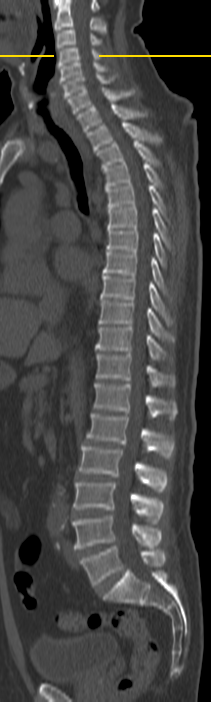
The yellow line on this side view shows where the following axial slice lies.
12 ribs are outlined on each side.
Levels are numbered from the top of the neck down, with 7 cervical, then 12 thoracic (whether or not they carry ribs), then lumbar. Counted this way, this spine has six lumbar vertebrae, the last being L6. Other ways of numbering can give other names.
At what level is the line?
The line crosses the C4 vertebral body.
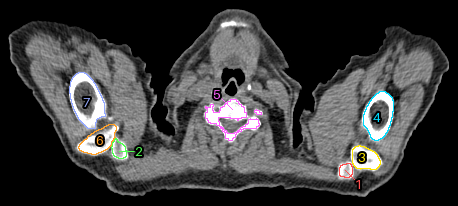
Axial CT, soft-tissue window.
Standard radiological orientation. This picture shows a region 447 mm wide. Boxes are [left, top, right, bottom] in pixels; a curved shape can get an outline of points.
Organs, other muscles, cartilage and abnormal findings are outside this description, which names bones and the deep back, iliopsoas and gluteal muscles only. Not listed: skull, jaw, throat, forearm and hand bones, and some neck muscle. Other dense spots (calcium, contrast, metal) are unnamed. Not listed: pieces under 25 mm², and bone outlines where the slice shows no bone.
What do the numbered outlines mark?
1: left clavicle
2: right clavicle
3: left scapula
4: left humerus
5: C4 vertebra
6: right scapula
7: right humerus